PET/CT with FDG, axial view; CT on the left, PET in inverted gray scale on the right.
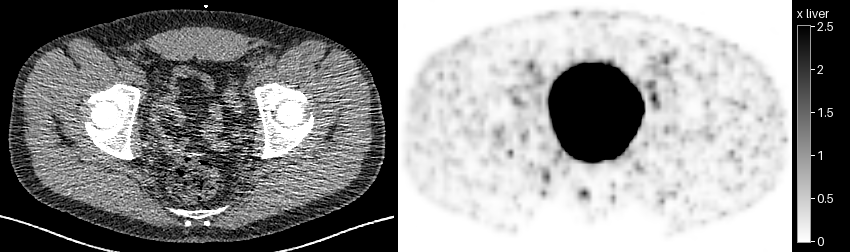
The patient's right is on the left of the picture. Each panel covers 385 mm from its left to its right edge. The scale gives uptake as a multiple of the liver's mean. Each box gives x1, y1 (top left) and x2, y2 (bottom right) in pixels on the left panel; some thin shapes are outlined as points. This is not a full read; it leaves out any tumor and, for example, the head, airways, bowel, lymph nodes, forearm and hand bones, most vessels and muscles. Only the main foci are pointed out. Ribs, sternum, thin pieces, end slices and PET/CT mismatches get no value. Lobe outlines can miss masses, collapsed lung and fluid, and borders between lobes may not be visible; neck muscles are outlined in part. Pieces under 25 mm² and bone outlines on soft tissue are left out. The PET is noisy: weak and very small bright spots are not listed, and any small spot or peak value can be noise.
Pelvic level.
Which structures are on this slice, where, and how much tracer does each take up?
On this slice:
- Left external iliac or femoral artery: x1=264 y1=55 x2=275 y2=65
- Right external iliac or femoral artery: x1=116 y1=57 x2=128 y2=68
- Left external iliac or femoral vein: x1=249 y1=64 x2=264 y2=85
- Right external iliac or femoral vein: x1=127 y1=64 x2=144 y2=83
- Left gluteus maximus: outline 364,146 357,171 340,187 254,222 231,225 222,222 221,218 245,195 282,169; mean uptake 0.2 times the liver's
- Right gluteus maximus: outline 32,141 52,157 95,166 128,178 166,212 168,222 153,224 124,216 55,190 36,173 30,150; mean uptake 0.2 times the liver's
- Left gluteus medius: x1=318 y1=72 x2=366 y2=157; mean uptake 0.2 times the liver's
- Right gluteus medius: x1=24 y1=71 x2=67 y2=157; mean uptake 0.3 times the liver's
- Left gluteus minimus: x1=309 y1=91 x2=335 y2=145; mean uptake 0.3 times the liver's
- Right gluteus minimus: x1=58 y1=98 x2=95 y2=148; mean uptake 0.3 times the liver's
- Left iliopsoas: x1=267 y1=46 x2=318 y2=83; mean uptake 0.2 times the liver's
- Right iliopsoas: x1=79 y1=49 x2=128 y2=83; mean uptake 0.2 times the liver's
- Left ilium and acetabulum: x1=255 y1=83 x2=312 y2=157; mean uptake 0.3 times the liver's
- Right ilium and acetabulum: x1=85 y1=83 x2=140 y2=159; mean uptake 0.4 times the liver's
- Sacrum: x1=170 y1=206 x2=228 y2=219
- Left femur: x1=278 y1=103 x2=304 y2=124
- Right femur: x1=91 y1=104 x2=116 y2=125
Further areas of uptake in the abdomen or pelvis: x1=150 y1=63 x2=246 y2=162; peak over 2.5 x liver, where the scale ends.